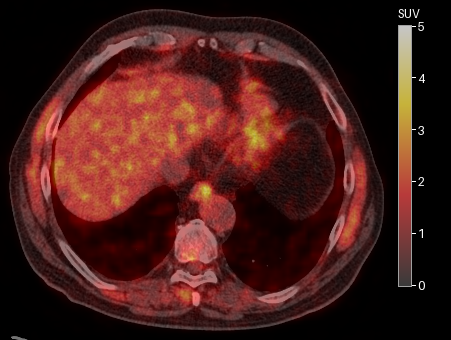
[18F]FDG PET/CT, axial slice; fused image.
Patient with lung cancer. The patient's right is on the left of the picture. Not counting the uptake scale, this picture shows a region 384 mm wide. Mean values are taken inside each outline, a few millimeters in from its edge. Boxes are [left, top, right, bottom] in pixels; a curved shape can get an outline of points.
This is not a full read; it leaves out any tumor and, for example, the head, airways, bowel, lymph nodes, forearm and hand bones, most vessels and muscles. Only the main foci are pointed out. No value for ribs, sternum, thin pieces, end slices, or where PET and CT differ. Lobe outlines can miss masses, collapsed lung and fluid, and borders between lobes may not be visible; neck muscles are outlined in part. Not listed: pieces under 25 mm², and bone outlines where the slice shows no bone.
Lower chest and upper abdomen.
[{"structure": "liver", "location": "[55, 74, 224, 218]", "uptake": "SUVmean 2.0"}, {"structure": "left lower lobe", "location": "[223, 149, 344, 290]", "uptake": "SUVmean 0.5"}, {"structure": "right lower lobe", "location": "[51, 163, 177, 279]", "uptake": "SUVmean 0.5"}, {"structure": "right middle lobe", "location": "outline 115,56 117,61 113,70 64,116 77,92"}, {"structure": "left upper lobe", "location": "[328, 123, 342, 152]"}, {"structure": "myocardium", "location": "[240, 146, 257, 164]"}, {"structure": "right ventricle", "location": "[234, 96, 274, 127]"}, {"structure": "aorta", "location": "[200, 196, 236, 230]", "uptake": "SUVmean 1.3"}, {"structure": "inferior vena cava", "location": "[160, 157, 188, 184]", "uptake": "SUVmean 1.1"}, {"structure": "left deep back muscles", "location": "[203, 288, 248, 312]", "uptake": "SUVmean 1.0"}, {"structure": "right deep back muscles", "location": "[134, 285, 190, 309]", "uptake": "SUVmean 1.3"}, {"structure": "vertebrae (parts of two levels)", "location": "[175, 219, 217, 263] and [169, 270, 217, 286] and [192, 293, 198, 304]", "uptake": "SUVmean 1.5"}, {"structure": "right ribs", "location": "[84, 43, 120, 70] and [46, 109, 60, 141] and [41, 166, 50, 199] and outline 60,242 67,245 95,277 101,282 116,286 116,289 104,289 89,281 63,252"}, {"structure": "left ribs", "location": "[323, 89, 345, 130] and [343, 163, 353, 193] and [328, 217, 344, 253] and [257, 288, 296, 302]"}]